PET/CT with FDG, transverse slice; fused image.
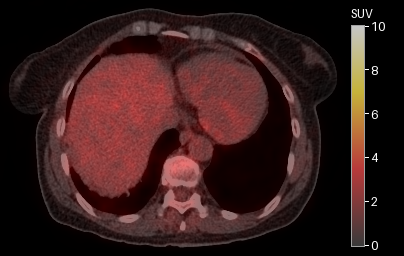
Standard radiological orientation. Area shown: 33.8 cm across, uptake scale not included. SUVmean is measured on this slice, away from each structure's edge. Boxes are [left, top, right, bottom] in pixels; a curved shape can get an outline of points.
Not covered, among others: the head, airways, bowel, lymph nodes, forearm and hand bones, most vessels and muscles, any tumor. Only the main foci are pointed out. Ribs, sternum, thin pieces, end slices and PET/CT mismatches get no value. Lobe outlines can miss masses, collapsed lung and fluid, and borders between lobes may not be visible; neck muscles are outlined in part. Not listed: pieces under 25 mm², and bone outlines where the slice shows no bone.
Level of the lung bases and upper abdomen.
Liver, [67, 53, 174, 197], SUVmean 2.4. Left lower lobe, [204, 113, 291, 212], SUVmean 0.4, well below the liver. Right lower lobe, outline 172,128 177,133 179,144 163,159 153,194 136,211 126,214 103,211 90,204 78,191 72,173 84,189 98,198 126,198 143,183 155,145, SUVmean 0.8, well below the liver. The right middle lobe is at [127, 36, 154, 49] and [86, 56, 97, 69]. The left upper lobe is at outline 249,55 254,56 276,79 287,101 288,112 269,112 271,95 268,84. Myocardium, outline 241,65 256,68 260,73 267,84 268,103 250,135 234,143 223,143 212,137 201,124 198,105 224,73, SUVmean 1.8, below the liver. The left ventricle is at [207, 73, 260, 132], SUVmean 1.9, below the liver. Right ventricle, [177, 53, 242, 104], SUVmean 1.6, below the liver. Aorta, [189, 136, 213, 160], SUVmean 1.7, below the liver. The inferior vena cava is at [157, 108, 179, 131], SUVmean 1.7, below the liver. Left deep back muscles [187, 212, 234, 232]: SUVmean 1.0. Right deep back muscles, [134, 210, 177, 232], SUVmean 1.1. Sternum at [165, 30, 183, 36]. Vertebrae (parts of three levels): [163, 156, 197, 180] and [177, 182, 191, 184] and [166, 190, 173, 197] and [191, 192, 199, 198] and [164, 196, 205, 217] and [180, 222, 185, 229]. Right ribs: [63, 79, 73, 97] and [57, 118, 63, 135] and [61, 153, 68, 172] and [75, 193, 94, 215] and [118, 215, 138, 221]. The left ribs are at [246, 44, 256, 52] and [283, 85, 293, 100] and [292, 118, 299, 135] and [288, 152, 293, 172] and [260, 195, 280, 217] and [221, 211, 237, 218].